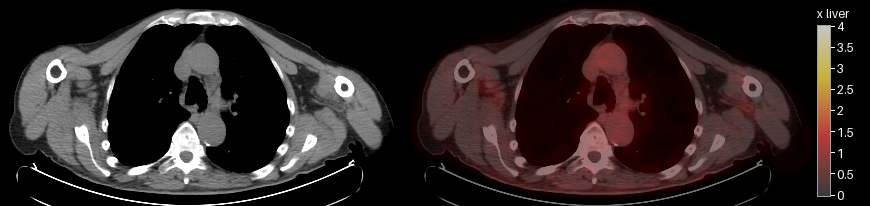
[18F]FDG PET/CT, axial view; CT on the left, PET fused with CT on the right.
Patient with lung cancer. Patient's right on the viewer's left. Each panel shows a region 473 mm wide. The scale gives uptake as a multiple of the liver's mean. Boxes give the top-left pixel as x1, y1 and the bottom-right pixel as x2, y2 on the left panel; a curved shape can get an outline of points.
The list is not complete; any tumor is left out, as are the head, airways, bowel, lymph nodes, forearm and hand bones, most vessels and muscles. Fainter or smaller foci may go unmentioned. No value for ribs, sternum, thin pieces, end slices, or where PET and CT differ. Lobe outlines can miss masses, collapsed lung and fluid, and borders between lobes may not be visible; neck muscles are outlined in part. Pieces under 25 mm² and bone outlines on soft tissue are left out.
Thoracic level.
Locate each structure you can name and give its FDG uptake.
Outlined structures:
Lower lobe of the left lung: x1=207 y1=126 x2=270 y2=172; about 0.3 x liver
Lower lobe of the right lung: outline 187,113 188,116 175,126 168,149 159,158 133,166 116,157 115,154 132,147 147,145; about 0.3 x liver
Upper lobe of the left lung: x1=206 y1=26 x2=288 y2=157; about 0.2 x liver
Upper lobe of the right lung: x1=108 y1=24 x2=200 y2=153; about 0.2 x liver
Aorta: x1=197 y1=111 x2=225 y2=146 and x1=190 y1=44 x2=219 y2=73; about 0.7 x liver
Left paraspinal muscles: x1=190 y1=170 x2=217 y2=184; about 0.4 x liver
Right paraspinal muscles: x1=155 y1=168 x2=182 y2=183; about 0.4 x liver
Left humerus: x1=335 y1=76 x2=353 y2=96; about 0.3 x liver
Right humerus: x1=46 y1=60 x2=65 y2=82; about 0.3 x liver
Left scapula: outline 309,135 315,138 314,144 301,154 288,168 281,169 294,158 294,155 303,147
Right scapula: outline 83,125 87,130 92,156 100,167 108,171 107,175 96,166 88,147 77,136 76,128
Sternum: x1=182 y1=12 x2=215 y2=23
Vertebrae (parts of two levels): x1=173 y1=124 x2=196 y2=140 and x1=159 y1=138 x2=205 y2=172
Right ribs: x1=148 y1=19 x2=160 y2=27 and x1=107 y1=80 x2=113 y2=100 and x1=102 y1=119 x2=107 y2=131 and x1=102 y1=141 x2=109 y2=149 and x1=159 y1=144 x2=173 y2=160 and x1=107 y1=157 x2=117 y2=166 and x1=129 y1=164 x2=153 y2=174
Left ribs: x1=271 y1=59 x2=282 y2=77 and x1=288 y1=99 x2=293 y2=113 and x1=286 y1=126 x2=293 y2=136 and x1=277 y1=144 x2=287 y2=155 and x1=200 y1=147 x2=204 y2=157 and x1=252 y1=165 x2=272 y2=178